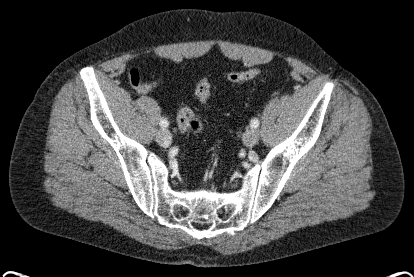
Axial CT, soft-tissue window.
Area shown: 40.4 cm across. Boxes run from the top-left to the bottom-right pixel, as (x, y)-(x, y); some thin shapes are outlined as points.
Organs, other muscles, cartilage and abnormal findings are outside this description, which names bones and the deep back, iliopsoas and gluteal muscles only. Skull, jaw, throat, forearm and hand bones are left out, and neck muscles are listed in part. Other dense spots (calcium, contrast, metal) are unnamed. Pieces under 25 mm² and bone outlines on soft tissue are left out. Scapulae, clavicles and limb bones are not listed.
Pelvis.
Left hip bone: outline (326, 83) (333, 85) (318, 138) (294, 163) (270, 207) (251, 221) (262, 163) (271, 149) (287, 139) (300, 124). Right hip bone at outline (83, 68) (93, 68) (94, 78) (117, 127) (147, 152) (145, 162) (150, 171) (153, 194) (153, 205) (148, 213) (132, 196) (117, 152) (92, 122) (91, 103) (80, 74). Sacrum at (149, 157)-(259, 238). Right deep back muscles: (171, 229)-(188, 239). Left gluteus maximus at (245, 175)-(370, 245). Right gluteus maximus at (46, 157)-(161, 244). The left gluteus medius is at (292, 103)-(368, 187). Right gluteus medius: outline (63, 92) (70, 97) (77, 130) (95, 151) (120, 169) (122, 176) (119, 179) (108, 178) (88, 165) (57, 158) (49, 150) (52, 105). Left gluteus minimus at outline (335, 94) (344, 95) (350, 102) (338, 133) (321, 153) (308, 161) (300, 161) (325, 128) (329, 102). The right gluteus minimus is at outline (77, 83) (84, 89) (88, 116) (110, 146) (111, 153) (98, 148) (75, 119) (72, 89). Left iliopsoas at (260, 79)-(322, 144). Right iliopsoas at (101, 80)-(157, 141).